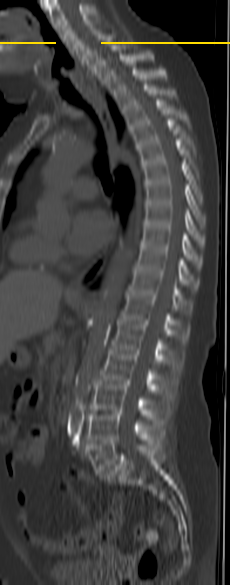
The yellow line on this side view shows where the following axial slice lies.
The slice is at C4.
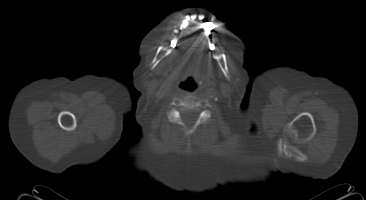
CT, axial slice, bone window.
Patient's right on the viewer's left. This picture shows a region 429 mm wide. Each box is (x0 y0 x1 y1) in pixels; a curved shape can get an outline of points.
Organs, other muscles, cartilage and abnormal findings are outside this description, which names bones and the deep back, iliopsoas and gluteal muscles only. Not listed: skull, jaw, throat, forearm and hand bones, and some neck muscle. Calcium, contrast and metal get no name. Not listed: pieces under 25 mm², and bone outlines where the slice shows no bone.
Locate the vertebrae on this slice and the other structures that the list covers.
On this slice:
- C4: (170 95 210 108)
- Part of C5: outline 172,109 178,112 180,119 189,131 201,112 207,110 210,113 205,123 200,123 190,134 186,135 185,129 180,123 169,121 167,113
- Left clavicle: (279 141 282 151)
- Left humerus: (288 112 315 141)
- Right humerus: (57 110 76 130)
- Left scapula: (283 138 305 160)
- Left paraspinal muscles (part): (194 129 212 149)
- Right paraspinal muscles (part): (163 130 181 147)